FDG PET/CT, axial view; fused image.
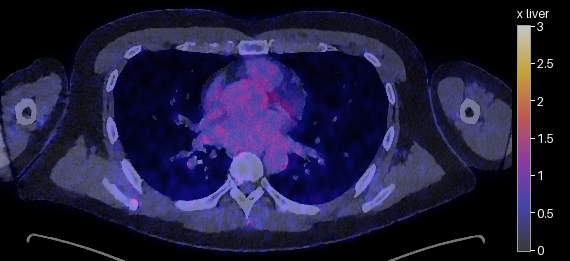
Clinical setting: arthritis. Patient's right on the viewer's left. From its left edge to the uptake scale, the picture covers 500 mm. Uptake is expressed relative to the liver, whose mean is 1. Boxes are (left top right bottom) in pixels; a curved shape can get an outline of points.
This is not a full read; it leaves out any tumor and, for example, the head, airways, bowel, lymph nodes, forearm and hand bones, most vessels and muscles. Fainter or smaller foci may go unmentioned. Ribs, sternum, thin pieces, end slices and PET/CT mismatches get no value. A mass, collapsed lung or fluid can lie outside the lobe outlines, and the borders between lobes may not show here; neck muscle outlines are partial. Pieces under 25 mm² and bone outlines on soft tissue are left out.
Chest.
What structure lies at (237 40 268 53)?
Sternum.
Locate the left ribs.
At (320 43 336 51) and (365 54 379 65) and (386 83 394 104) and (383 126 393 150) and (354 165 374 196) and outline 264,179 288,200 314,206 317,210 313,213 297,213 280,208 263,187.
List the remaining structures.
Right middle lobe: (113 51 205 149); mean uptake 0.2 times the liver's
Right deep back muscles: (203 202 242 225); mean uptake 0.4 times the liver's
Right lower lobe: (126 137 229 199); mean uptake 0.4 times the liver's
Right scapula: outline 104,180 108,180 124,196 135,199 137,206 134,209 130,209 116,198 107,189
Left atrium: (217 111 283 145); mean uptake 0.9 times the liver's
Left deep back muscles: (251 202 296 227); mean uptake 0.4 times the liver's
Right ribs: (177 43 187 50) and (124 46 140 58) and (106 69 117 91) and (107 119 117 144) and (123 160 142 193) and outline 228,178 231,181 230,188 212,206 184,210 177,204 181,200 187,202 209,196
Left humerus: (461 99 479 124); mean uptake 0.2 times the liver's
Myocardium: (277 89 300 108)
Vertebrae (parts of two levels): (236 153 258 161) and (230 182 243 198) and (247 185 263 199) and (241 200 252 219)
Right ventricle: (244 59 282 88); mean uptake 0.9 times the liver's
Right humerus: (15 99 36 124); mean uptake 0.2 times the liver's
Aorta: (221 82 257 112) and (264 148 287 173); mean uptake 0.9 times the liver's
Left upper lobe: (273 50 387 135); mean uptake 0.2 times the liver's
Left lower lobe: (270 130 384 204); mean uptake 0.4 times the liver's
Right atrium: (204 79 220 107); mean uptake 0.8 times the liver's
Left scapula: (364 187 393 210)
Right upper lobe: (153 50 232 75); mean uptake 0.2 times the liver's